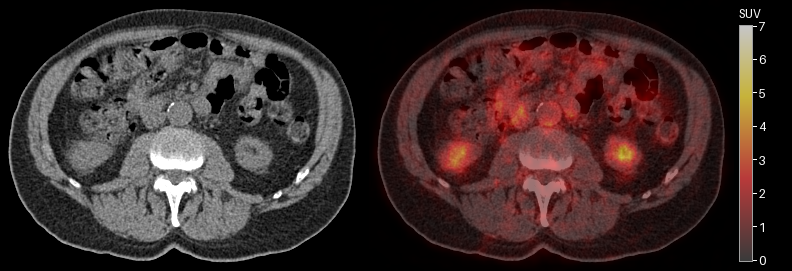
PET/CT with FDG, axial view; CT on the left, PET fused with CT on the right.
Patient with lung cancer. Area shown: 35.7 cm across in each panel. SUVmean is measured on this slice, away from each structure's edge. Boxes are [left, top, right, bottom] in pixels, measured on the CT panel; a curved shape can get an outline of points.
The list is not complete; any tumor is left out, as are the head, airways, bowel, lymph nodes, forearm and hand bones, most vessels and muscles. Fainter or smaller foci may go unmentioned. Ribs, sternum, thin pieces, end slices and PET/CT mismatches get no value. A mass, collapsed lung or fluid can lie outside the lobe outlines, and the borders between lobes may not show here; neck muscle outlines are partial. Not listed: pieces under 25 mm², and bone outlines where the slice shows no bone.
The slice passes through the abdomen.
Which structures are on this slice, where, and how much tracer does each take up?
Left kidney [235, 136, 271, 170]: SUVmean 2.8. The right kidney is at [69, 142, 110, 169], SUVmean 2.9. The aorta is at [168, 100, 191, 125], SUVmean 2.0. Inferior vena cava at [143, 111, 164, 127]. The left deep back muscles are at [183, 191, 247, 238], SUVmean 0.8. The right deep back muscles are at [97, 190, 167, 238], SUVmean 0.8. The left psoas is at [205, 140, 231, 181], SUVmean 1.0. Right psoas [122, 136, 148, 176]: SUVmean 1.1. The vertebrae (parts of two levels) are at [151, 153, 202, 169] and [191, 179, 196, 190] and outline 160,180 167,180 174,186 182,182 190,183 190,190 185,190 177,203 177,226 172,224 171,205 168,194 160,190 and [154, 182, 157, 189], SUVmean 1.0. Right rib at [69, 179, 79, 185]. Left ribs at [297, 170, 307, 181] and [274, 191, 281, 196].
Increased uptake in or close to the left kidney lies at [250, 148, 261, 159]; peak SUV 5.3 in this picture.